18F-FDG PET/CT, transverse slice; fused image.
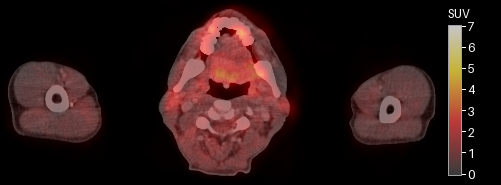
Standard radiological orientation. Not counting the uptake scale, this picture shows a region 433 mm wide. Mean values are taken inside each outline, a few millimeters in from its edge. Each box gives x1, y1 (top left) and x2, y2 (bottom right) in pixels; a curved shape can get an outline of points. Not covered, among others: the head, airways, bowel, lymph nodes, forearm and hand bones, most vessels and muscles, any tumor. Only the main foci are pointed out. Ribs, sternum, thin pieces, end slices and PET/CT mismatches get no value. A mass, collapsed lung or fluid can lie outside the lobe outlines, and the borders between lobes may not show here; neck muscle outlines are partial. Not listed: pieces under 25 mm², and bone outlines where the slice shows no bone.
Level of the upper cervical spine.
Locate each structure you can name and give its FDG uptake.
Left humerus, x1=380 y1=96 x2=400 y2=122, SUVmean 0.5. Right humerus x1=46 y1=85 x2=68 y2=111: SUVmean 0.6. The cervical vertebrae (parts of two levels) are at x1=214 y1=100 x2=230 y2=109 and x1=246 y1=107 x2=252 y2=114 and x1=209 y1=109 x2=218 y2=119 and x1=226 y1=110 x2=233 y2=117 and x1=196 y1=117 x2=210 y2=128 and x1=239 y1=117 x2=248 y2=123 and x1=233 y1=121 x2=248 y2=131.
A focus of increased uptake lies at the level of the upper neck, over 4 cm in front of the spine, at x1=232 y1=27 x2=247 y2=43; peak SUV 3.6 in this picture. A focus of increased uptake lies at the level of the upper neck, left of the midline, in front of the spine, at x1=213 y1=61 x2=264 y2=83; peak SUV 3.5 in this picture. Focal uptake at the level of the upper neck, over 4 cm in front of the spine, near the midline, at x1=206 y1=23 x2=215 y2=34: peak SUV 3.3 in this picture. A focus of increased uptake lies at the level of the upper neck, over 4 cm in front of the spine, at x1=202 y1=36 x2=205 y2=51; peak SUV 2.8 in this picture. A focus of increased uptake lies at the level of the upper neck, left of the midline, in front of the spine, at x1=251 y1=87 x2=256 y2=93; peak SUV 2.8 in this picture.